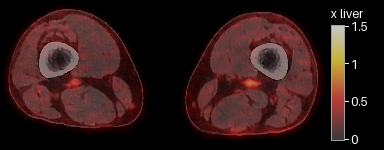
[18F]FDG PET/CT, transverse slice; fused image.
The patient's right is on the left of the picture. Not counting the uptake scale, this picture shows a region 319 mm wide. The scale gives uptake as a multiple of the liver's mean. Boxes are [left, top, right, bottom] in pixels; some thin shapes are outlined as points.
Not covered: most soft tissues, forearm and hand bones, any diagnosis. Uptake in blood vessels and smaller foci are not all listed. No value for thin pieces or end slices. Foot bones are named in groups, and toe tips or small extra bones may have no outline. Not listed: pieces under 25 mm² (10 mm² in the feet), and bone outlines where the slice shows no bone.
Thigh level.
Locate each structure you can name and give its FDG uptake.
| Structure | Location | Uptake |
|---|---|---|
| left femur | [251, 41, 287, 79] | mean uptake 0.1 times the liver's |
| right femur | [39, 40, 78, 77] | mean uptake 0.1 times the liver's |